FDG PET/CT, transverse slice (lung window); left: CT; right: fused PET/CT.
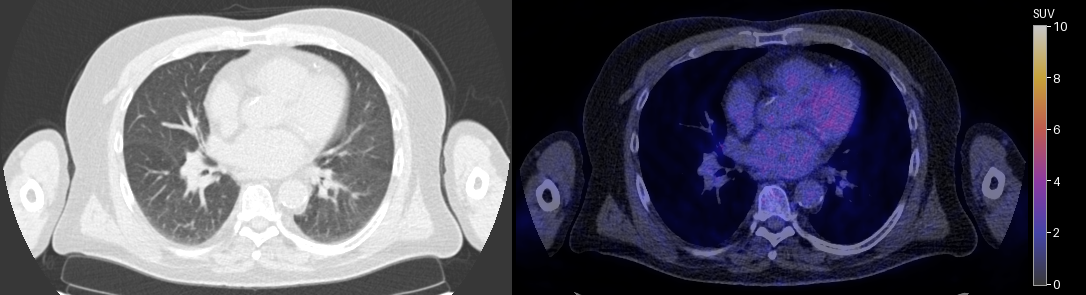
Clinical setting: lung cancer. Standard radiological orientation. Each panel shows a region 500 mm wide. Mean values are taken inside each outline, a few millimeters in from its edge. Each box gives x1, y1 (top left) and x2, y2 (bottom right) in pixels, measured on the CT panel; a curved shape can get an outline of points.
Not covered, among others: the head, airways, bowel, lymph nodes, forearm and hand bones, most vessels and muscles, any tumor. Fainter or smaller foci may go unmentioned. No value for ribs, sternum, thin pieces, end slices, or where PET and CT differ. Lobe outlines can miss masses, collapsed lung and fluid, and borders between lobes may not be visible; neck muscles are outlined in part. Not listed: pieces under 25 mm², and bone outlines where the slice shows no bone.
The slice passes through the chest.
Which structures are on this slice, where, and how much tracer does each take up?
On this slice:
Left lower lobe: x1=294 y1=170 x2=390 y2=243; SUVmean about 0.7
Right lower lobe: x1=123 y1=143 x2=239 y2=245; SUVmean about 0.6
Right middle lobe: x1=123 y1=50 x2=248 y2=162; SUVmean about 0.6
Left upper lobe: x1=294 y1=44 x2=393 y2=175; SUVmean about 0.6
Right upper lobe: x1=163 y1=50 x2=233 y2=66
Myocardium: x1=284 y1=75 x2=344 y2=140; SUVmean about 2.6
Left atrium: x1=232 y1=129 x2=299 y2=172; SUVmean about 2.1
Right atrium: x1=209 y1=84 x2=239 y2=126; SUVmean about 1.9
Right ventricle: x1=243 y1=56 x2=310 y2=100; SUVmean about 1.8
Aorta: x1=240 y1=98 x2=274 y2=125 and x1=278 y1=179 x2=308 y2=208; SUVmean about 1.9
Left deep back muscles: x1=263 y1=240 x2=303 y2=263; SUVmean about 0.6
Right deep back muscles: x1=217 y1=240 x2=251 y2=263; SUVmean about 0.9
Left humerus: x1=466 y1=167 x2=488 y2=198; SUVmean about 0.7
Right humerus: x1=20 y1=179 x2=43 y2=210; SUVmean about 0.7
Sternum: x1=236 y1=30 x2=272 y2=45
Vertebrae (parts of two levels): x1=241 y1=186 x2=274 y2=220 and x1=240 y1=227 x2=277 y2=245 and x1=252 y1=250 x2=259 y2=259; SUVmean about 2.0
Right ribs: x1=157 y1=56 x2=168 y2=65 and x1=121 y1=90 x2=131 y2=109 and x1=115 y1=133 x2=122 y2=152 and x1=121 y1=176 x2=133 y2=211 and x1=180 y1=250 x2=202 y2=254
Left ribs: x1=341 y1=49 x2=350 y2=54 and x1=375 y1=73 x2=388 y2=92 and x1=392 y1=112 x2=400 y2=129 and x1=392 y1=150 x2=402 y2=175 and outline 386,204 382,219 362,242 347,251 333,254 302,248 277,224 279,218 291,235 320,246 337,246 364,230